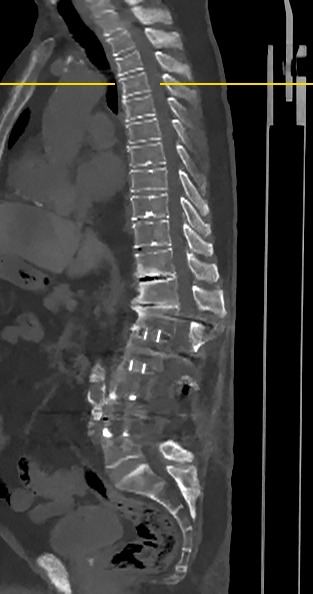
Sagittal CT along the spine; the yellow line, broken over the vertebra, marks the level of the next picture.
The line crosses the T4 vertebral body.
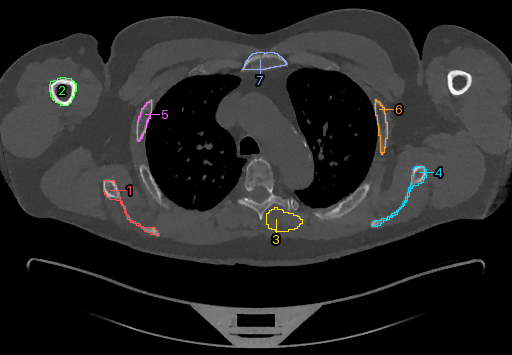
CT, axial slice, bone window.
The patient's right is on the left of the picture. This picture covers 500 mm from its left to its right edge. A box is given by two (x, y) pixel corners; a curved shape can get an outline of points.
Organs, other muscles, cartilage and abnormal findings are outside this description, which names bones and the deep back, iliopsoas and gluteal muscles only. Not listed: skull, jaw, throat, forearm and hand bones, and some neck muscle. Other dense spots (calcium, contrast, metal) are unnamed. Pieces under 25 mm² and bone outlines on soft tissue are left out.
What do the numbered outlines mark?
1: right scapula
2: right humerus
3: left paraspinal muscles
4: left scapula
5: right rib 3
6: left rib 3
7: sternum
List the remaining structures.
T4: (242, 160)-(274, 191) and outline (273, 197) (286, 201) (289, 208) (285, 208) (281, 203) (275, 203) (263, 213) (261, 220) (259, 220) (257, 212) (241, 203) (241, 200) (246, 200) (261, 204)
Left rib 2: (326, 64)-(339, 69)
Left rib 4: outline (366, 184) (368, 189) (364, 197) (350, 211) (339, 217) (321, 218) (312, 212) (329, 210) (329, 207) (334, 209) (361, 185)
Right rib 2: (189, 65)-(203, 74)
Right rib 4: outline (140, 165) (146, 167) (150, 172) (166, 208) (146, 188) (141, 177)
Left humerus: (448, 69)-(473, 94)
Right paraspinal muscles: (220, 209)-(256, 231)